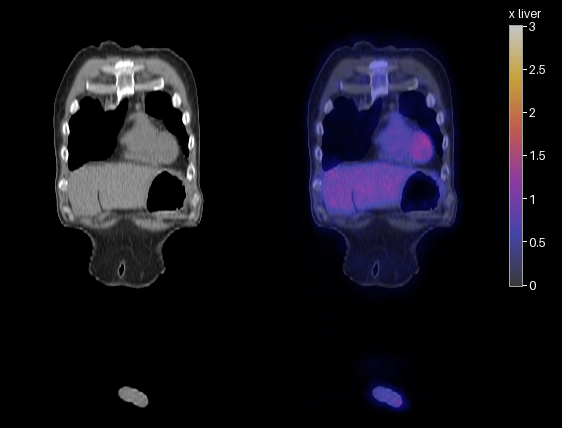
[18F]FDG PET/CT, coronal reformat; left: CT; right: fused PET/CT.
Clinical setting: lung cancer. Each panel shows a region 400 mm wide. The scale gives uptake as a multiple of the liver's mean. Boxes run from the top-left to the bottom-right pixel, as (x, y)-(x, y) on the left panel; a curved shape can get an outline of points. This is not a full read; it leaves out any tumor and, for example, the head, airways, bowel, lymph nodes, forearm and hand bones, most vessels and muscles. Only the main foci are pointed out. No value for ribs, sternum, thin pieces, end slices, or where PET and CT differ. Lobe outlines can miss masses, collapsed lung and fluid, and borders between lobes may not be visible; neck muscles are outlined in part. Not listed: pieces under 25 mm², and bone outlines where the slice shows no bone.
The plane lies in the front part of the trunk.
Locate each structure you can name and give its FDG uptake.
Outlined structures:
- Liver: (68, 162)-(161, 215); mean uptake on this slice 0.9 times the whole liver's mean
- Right middle lobe: (68, 109)-(123, 168); mean uptake 0.2 times the liver's
- Left upper lobe: outline (150, 94) (165, 94) (171, 108) (179, 112) (180, 121) (187, 137) (187, 155) (182, 149) (179, 137) (174, 130) (169, 130) (162, 116) (151, 115) (151, 112) (147, 111) (147, 97)
- Right upper lobe: (83, 100)-(103, 115) and (111, 103)-(127, 118)
- Stomach: (145, 169)-(187, 211); mean uptake 0.2 times the liver's
- Myocardium: (158, 134)-(178, 161)
- Left ventricle: (163, 144)-(173, 158)
- Right ventricle: (125, 112)-(162, 165); mean uptake 0.7 times the liver's
- Sternum: (114, 59)-(134, 99)
- Right ribs: (71, 103)-(79, 111) and (63, 125)-(69, 133) and (62, 147)-(67, 158) and (59, 181)-(62, 186)
- Left ribs: (172, 94)-(179, 105) and (183, 112)-(188, 124) and (188, 137)-(193, 149) and (188, 166)-(194, 177)